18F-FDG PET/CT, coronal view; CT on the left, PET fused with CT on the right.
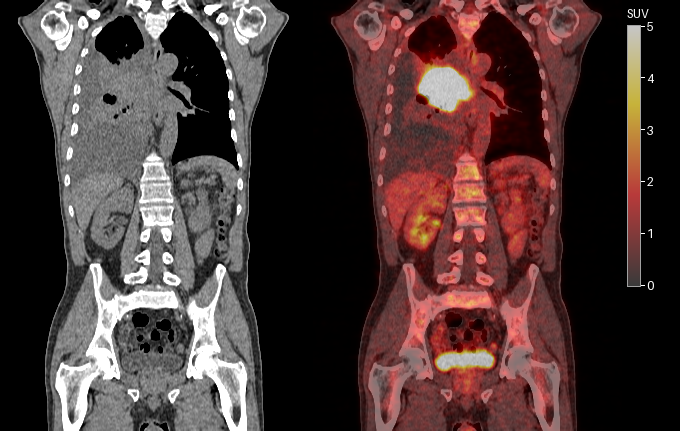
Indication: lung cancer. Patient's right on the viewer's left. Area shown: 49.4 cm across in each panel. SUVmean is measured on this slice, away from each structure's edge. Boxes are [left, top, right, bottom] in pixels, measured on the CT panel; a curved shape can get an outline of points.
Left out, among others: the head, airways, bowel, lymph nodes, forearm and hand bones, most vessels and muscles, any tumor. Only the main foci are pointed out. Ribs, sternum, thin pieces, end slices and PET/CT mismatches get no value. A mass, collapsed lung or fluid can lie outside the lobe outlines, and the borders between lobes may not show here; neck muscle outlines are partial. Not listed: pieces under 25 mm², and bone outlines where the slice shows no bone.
The plane lies in the middle of the trunk.
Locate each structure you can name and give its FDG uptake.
[{"structure": "left adrenal gland", "location": "[176, 172, 179, 175]"}, {"structure": "urinary bladder", "location": "[122, 354, 181, 370]", "uptake": "peak above SUV 5, the top of the scale"}, {"structure": "left kidney", "location": "[188, 189, 208, 231] and [181, 180, 187, 186]", "uptake": "SUVmean 1.8"}, {"structure": "right kidney", "location": "[91, 187, 132, 248]", "uptake": "SUVmean 2.2"}, {"structure": "liver", "location": "[73, 171, 122, 229]", "uptake": "SUVmean 1.7"}, {"structure": "left lower lobe", "location": "[172, 96, 237, 168]", "uptake": "SUVmean 0.4"}, {"structure": "left upper lobe", "location": "[161, 13, 227, 100]", "uptake": "SUVmean 0.3"}, {"structure": "right upper lobe", "location": "[95, 17, 142, 61]", "uptake": "SUVmean 0.5"}, {"structure": "pancreas", "location": "[205, 178, 214, 185]"}, {"structure": "spleen", "location": "[188, 156, 237, 188]", "uptake": "SUVmean 1.5"}, {"structure": "stomach", "location": "[178, 163, 194, 170]"}, {"structure": "aorta", "location": "[159, 112, 177, 158] and [159, 54, 177, 76]", "uptake": "SUVmean 1.4"}, {"structure": "pulmonary artery", "location": "[173, 82, 190, 98]", "uptake": "SUVmean 1.6"}, {"structure": "left gluteus medius", "location": "[220, 275, 248, 357]", "uptake": "SUVmean 0.6"}, {"structure": "right gluteus medius", "location": "[54, 272, 91, 364]", "uptake": "SUVmean 0.6"}, {"structure": "left gluteus minimus", "location": "outline 216,309 219,309 226,340 234,350 236,359 230,359 225,350 220,348 213,321", "uptake": "SUVmean 0.8"}, {"structure": "right gluteus minimus", "location": "outline 93,315 95,315 95,329 83,355 70,363 65,363 65,360 80,348", "uptake": "SUVmean 0.8"}, {"structure": "left psoas", "location": "[173, 204, 193, 284]", "uptake": "SUVmean 0.8"}, {"structure": "left iliacus", "location": "[196, 279, 215, 304]", "uptake": "SUVmean 0.7"}, {"structure": "right psoas", "location": "[121, 204, 138, 271]", "uptake": "SUVmean 0.7"}, {"structure": "right iliacus", "location": "[102, 275, 111, 297]"}, {"structure": "left ilium and acetabulum", "location": "outline 218,264 222,264 226,270 212,317 214,336 219,351 201,355 196,362 196,366 201,373 200,378 194,378 193,376 188,378 186,373 192,343 194,342 194,319 192,318 194,313 192,309 194,305 198,309 203,309 213,301 218,286 216,274", "uptake": "SUVmean 1.3"}, {"structure": "left inferior pubic (ischiopubic) ramus", "location": "[168, 388, 177, 402]"}, {"structure": "right ilium and acetabulum", "location": "[86, 262, 119, 378]", "uptake": "SUVmean 1.3"}, {"structure": "right inferior pubic (ischiopubic) ramus", "location": "[128, 388, 138, 400]"}, {"structure": "sacrum", "location": "[115, 290, 177, 316]", "uptake": "SUVmean 2.0"}, {"structure": "left clavicle", "location": "[204, 4, 219, 14]", "uptake": "SUVmean 0.8"}, {"structure": "right clavicle", "location": "[87, 9, 99, 18]", "uptake": "SUVmean 0.9"}, {"structure": "left femur", "location": "[195, 350, 246, 430]", "uptake": "SUVmean 0.8"}, {"structure": "right femur", "location": "[56, 354, 109, 430]", "uptake": "SUVmean 0.7"}, {"structure": "left humerus", "location": "[236, 6, 265, 38]", "uptake": "SUVmean 0.5"}, {"structure": "right humerus", "location": "[41, 9, 68, 40]", "uptake": "SUVmean 0.4"}, {"structure": "left scapula", "location": "outline 232,21 238,33 241,36 247,37 248,40 244,44 240,44 234,35 234,26 and [217, 13, 227, 25] and [233, 0, 247, 6]", "uptake": "SUVmean 1.2"}, {"structure": "right scapula", "location": "[55, 24, 72, 50] and [54, 2, 70, 12] and [78, 17, 87, 29]", "uptake": "SUVmean 1.2"}, {"structure": "vertebrae (parts of 11 levels)", "location": "[162, 0, 169, 1] and [131, 0, 149, 8] and [162, 0, 179, 8] and [145, 15, 165, 31] and [149, 32, 160, 36] and [147, 154, 158, 158] and [141, 163, 168, 181] and [139, 182, 172, 201] and [140, 206, 172, 224] and [141, 229, 149, 241] and [161, 229, 170, 241] and [135, 251, 148, 263] and [162, 253, 172, 263] and [124, 266, 146, 284] and [164, 272, 179, 284] and [157, 285, 160, 288]", "uptake": "SUVmean 2.1"}, {"structure": "right ribs", "location": "[126, 0, 129, 6] and [139, 13, 143, 18] and [92, 28, 100, 36] and [82, 49, 86, 55] and [75, 66, 81, 74] and [74, 86, 79, 95] and [72, 105, 77, 113] and [71, 124, 76, 136] and [67, 148, 71, 158] and [65, 174, 69, 185] and [68, 206, 72, 216]"}, {"structure": "left ribs", "location": "[179, 0, 191, 12] and [167, 13, 172, 18] and [208, 32, 217, 40] and [220, 52, 226, 59] and [227, 69, 231, 80] and [227, 92, 232, 100] and [228, 111, 234, 119] and [230, 129, 236, 141] and [237, 154, 240, 166] and [238, 178, 241, 188] and [237, 206, 240, 215]"}]
An area of increased uptake lies in the chest, right of the midline, covering [104, 64, 160, 111]; peak above SUV 5, the top of the scale.